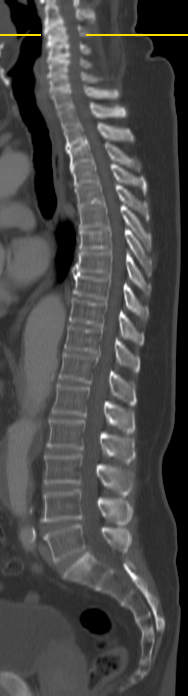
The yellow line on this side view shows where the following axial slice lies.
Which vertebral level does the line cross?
The slice is at C3.
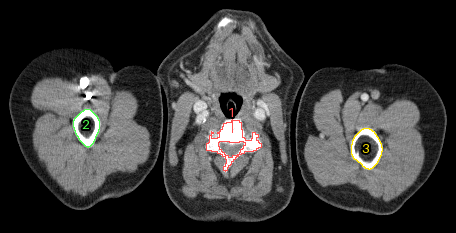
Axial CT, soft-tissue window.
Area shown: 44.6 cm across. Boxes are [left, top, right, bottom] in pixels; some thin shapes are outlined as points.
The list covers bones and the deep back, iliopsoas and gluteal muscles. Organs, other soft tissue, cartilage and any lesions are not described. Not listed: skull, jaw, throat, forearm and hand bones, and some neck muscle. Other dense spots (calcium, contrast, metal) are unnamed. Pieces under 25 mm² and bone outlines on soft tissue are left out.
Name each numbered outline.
1: C3 vertebra
2: right humerus
3: left humerus